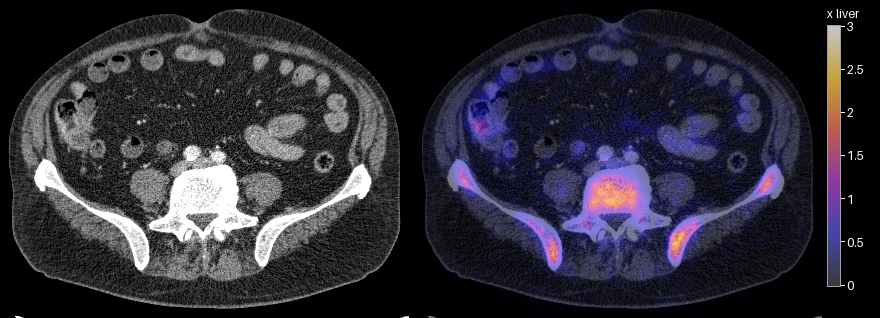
PET/CT with FDG, axial slice; CT on the left, PET fused with CT on the right.
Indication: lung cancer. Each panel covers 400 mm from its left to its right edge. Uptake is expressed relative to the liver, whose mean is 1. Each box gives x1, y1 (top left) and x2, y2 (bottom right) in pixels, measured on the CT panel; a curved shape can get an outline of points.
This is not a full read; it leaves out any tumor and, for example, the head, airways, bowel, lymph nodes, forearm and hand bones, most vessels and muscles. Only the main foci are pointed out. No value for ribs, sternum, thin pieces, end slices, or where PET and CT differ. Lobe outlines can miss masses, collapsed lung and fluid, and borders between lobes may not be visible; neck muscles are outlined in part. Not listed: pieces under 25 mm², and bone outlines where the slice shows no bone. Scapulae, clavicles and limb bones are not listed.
Pelvis.
Left iliac artery: x1=211 y1=152 x2=226 y2=163. Right iliac artery: x1=183 y1=145 x2=199 y2=160. The left iliac vein is at x1=193 y1=158 x2=212 y2=168. The right iliac vein is at x1=170 y1=161 x2=187 y2=175. Left paraspinal muscles, x1=211 y1=244 x2=252 y2=278, about 0.2 x liver. The right paraspinal muscles are at x1=153 y1=241 x2=199 y2=278, about 0.2 x liver. Left gluteus medius outline 350,196 356,199 352,211 330,228 286,254 274,254 277,239 291,225: about 0.2 x liver. Right gluteus medius, outline 48,192 58,193 88,215 115,227 124,236 129,252 120,254 105,241 74,228 48,201, about 0.2 x liver. Left psoas muscle x1=243 y1=173 x2=279 y2=204: about 0.3 x liver. Right psoas muscle, x1=131 y1=170 x2=167 y2=204, about 0.3 x liver. Left pelvic bone, outline 360,164 370,179 369,189 363,197 350,195 312,217 288,224 273,241 266,265 257,263 254,250 263,225 280,216 307,212 329,201 344,188, about 1.4 x liver. Right pelvic bone, outline 43,159 52,162 59,180 74,195 96,209 115,213 138,225 149,247 149,260 144,268 137,268 130,242 115,224 52,186 45,186 42,191 37,186 34,176, about 1.1 x liver. Vertebrae (parts of two levels), x1=150 y1=165 x2=256 y2=240 and x1=214 y1=229 x2=222 y2=238 and x1=185 y1=230 x2=192 y2=238, about 1.3 x liver.